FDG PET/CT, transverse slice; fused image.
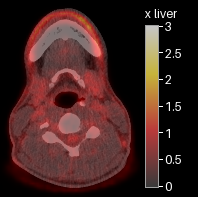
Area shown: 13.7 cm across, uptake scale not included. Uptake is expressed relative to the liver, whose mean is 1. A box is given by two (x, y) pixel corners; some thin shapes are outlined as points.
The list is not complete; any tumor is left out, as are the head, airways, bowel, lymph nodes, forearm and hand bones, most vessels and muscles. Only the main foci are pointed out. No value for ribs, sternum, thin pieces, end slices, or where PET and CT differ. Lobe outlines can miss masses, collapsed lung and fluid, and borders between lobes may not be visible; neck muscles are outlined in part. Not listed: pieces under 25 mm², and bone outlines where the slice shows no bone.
Level of the middle cervical spine.
Anatomy and uptake:
- Cervical vertebrae (parts of two levels): (58, 114)-(79, 133) and (41, 123)-(47, 127) and (87, 126)-(97, 134) and (43, 134)-(77, 156)
Focal uptake at the level of the middle of the neck, over 4 cm in front of the spine, at (75, 15)-(91, 29): up to 1.8 x liver.